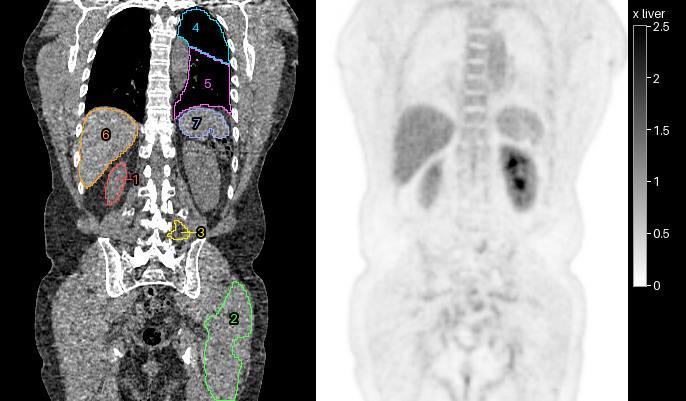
18F-FDG PET/CT, coronal view; left: CT; right: PET, darker meaning more uptake.
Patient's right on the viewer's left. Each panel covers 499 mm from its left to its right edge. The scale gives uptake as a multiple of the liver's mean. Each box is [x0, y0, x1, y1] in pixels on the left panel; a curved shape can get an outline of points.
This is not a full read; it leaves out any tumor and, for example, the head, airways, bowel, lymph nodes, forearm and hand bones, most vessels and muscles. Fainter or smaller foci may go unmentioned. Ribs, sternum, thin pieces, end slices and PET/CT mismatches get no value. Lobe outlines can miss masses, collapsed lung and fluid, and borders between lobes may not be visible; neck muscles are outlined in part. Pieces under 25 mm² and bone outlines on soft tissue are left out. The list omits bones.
The plane lies in the back part of the trunk.
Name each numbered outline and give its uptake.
1: right kidney, mean uptake 1.1 times the liver's
2: left gluteus maximus, mean uptake 0.2 times the liver's
3: left deep back muscles
4: left upper lobe, mean uptake 0.2 times the liver's
5: left lower lobe, mean uptake 0.3 times the liver's
6: liver, here 1.0 times the whole liver's mean
7: spleen, mean uptake 0.8 times the liver's
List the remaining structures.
Left kidney: [182, 142, 220, 211]; mean uptake 1.4 times the liver's
Right lower lobe: [84, 44, 148, 123]; mean uptake 0.3 times the liver's
Right upper lobe: [93, 9, 148, 66]; mean uptake 0.2 times the liver's
Pancreas: [200, 138, 204, 141]
Aorta: [171, 40, 188, 94]; mean uptake 0.8 times the liver's
Right deep back muscles: [124, 222, 145, 240]; mean uptake 0.2 times the liver's
Right gluteus maximus: [52, 272, 106, 400]; mean uptake 0.2 times the liver's
Left gluteus medius: [200, 244, 228, 305]; mean uptake 0.2 times the liver's
Right gluteus medius: [80, 241, 105, 298]; mean uptake 0.2 times the liver's
Increased uptake in or close to the left kidney lies at [191, 157, 201, 167] and [198, 179, 207, 189]; brightest of these: peak above 2.5 times the liver's mean, the top of the scale.